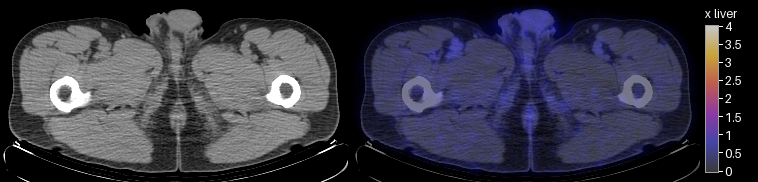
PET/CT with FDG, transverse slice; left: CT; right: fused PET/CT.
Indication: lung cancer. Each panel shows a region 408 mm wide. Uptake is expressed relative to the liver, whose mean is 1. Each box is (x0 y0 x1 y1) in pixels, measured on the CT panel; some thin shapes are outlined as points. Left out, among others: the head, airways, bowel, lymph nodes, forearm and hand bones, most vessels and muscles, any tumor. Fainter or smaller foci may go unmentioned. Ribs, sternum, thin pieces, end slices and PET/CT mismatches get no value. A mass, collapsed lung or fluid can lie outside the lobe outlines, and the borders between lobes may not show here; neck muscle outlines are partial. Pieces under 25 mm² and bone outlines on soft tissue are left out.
Upper thighs.
| Structure | Location | Uptake |
|---|---|---|
| left gluteus maximus | (210 113 305 160) | mean uptake 0.2 times the liver's |
| right gluteus maximus | (48 112 149 160) | mean uptake 0.3 times the liver's |
| left femur | (265 74 300 107) | mean uptake 0.3 times the liver's |
| right femur | (50 76 91 112) | mean uptake 0.3 times the liver's |